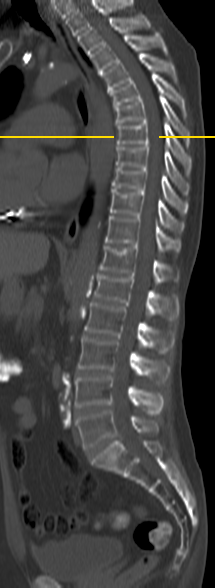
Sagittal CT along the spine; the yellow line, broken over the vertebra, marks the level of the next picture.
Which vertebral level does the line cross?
The slice is at T7.
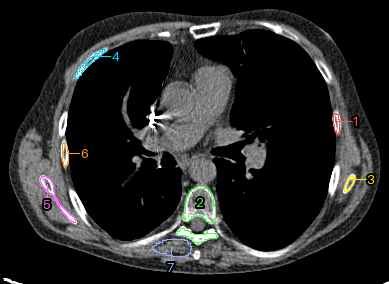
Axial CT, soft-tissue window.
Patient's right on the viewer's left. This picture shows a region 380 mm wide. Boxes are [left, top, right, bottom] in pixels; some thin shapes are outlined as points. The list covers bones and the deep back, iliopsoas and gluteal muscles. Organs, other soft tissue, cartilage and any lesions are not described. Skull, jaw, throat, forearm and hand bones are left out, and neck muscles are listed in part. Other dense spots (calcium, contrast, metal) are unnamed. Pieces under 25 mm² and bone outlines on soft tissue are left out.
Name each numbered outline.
1: left rib 6
2: T7
3: left scapula
4: right rib 4
5: right scapula
6: right rib 6
7: right paraspinal muscles
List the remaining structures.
Part of T6: [194, 250, 199, 258]
Left rib 4: [272, 25, 298, 39]
Left rib 5: [316, 62, 330, 82]
Left rib 7: [328, 166, 338, 196]
Left rib 8: [239, 245, 285, 256] and [216, 219, 222, 233]
Right rib 5: [59, 113, 67, 135]
Right rib 7: [71, 189, 90, 225]
Right rib 8: [139, 216, 180, 244]
Sternum: [190, 23, 219, 37]
Left paraspinal muscles: [203, 242, 244, 262]